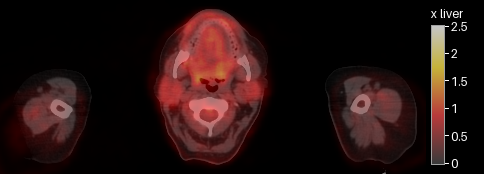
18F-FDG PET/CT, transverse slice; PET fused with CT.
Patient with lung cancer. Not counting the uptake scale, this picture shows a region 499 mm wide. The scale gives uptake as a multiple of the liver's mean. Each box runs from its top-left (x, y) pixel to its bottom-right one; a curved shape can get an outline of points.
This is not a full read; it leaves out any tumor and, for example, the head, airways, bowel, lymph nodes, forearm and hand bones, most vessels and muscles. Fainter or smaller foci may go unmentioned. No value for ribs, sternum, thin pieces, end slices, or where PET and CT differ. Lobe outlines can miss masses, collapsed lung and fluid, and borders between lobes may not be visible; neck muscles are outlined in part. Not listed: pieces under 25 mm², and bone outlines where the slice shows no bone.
Level of the upper cervical spine.
Outlined structures:
- Left humerus: (351, 94) to (369, 113); mean uptake 0.4 times the liver's
- Right humerus: (50, 99) to (70, 117); mean uptake 0.3 times the liver's
- Cervical vertebrae (parts of two levels): outline (209, 97) (219, 102) (223, 111) (221, 117) (213, 124) (210, 136) (209, 129) (194, 118) (194, 111) (190, 108) (195, 101) and (220, 101) to (227, 110)